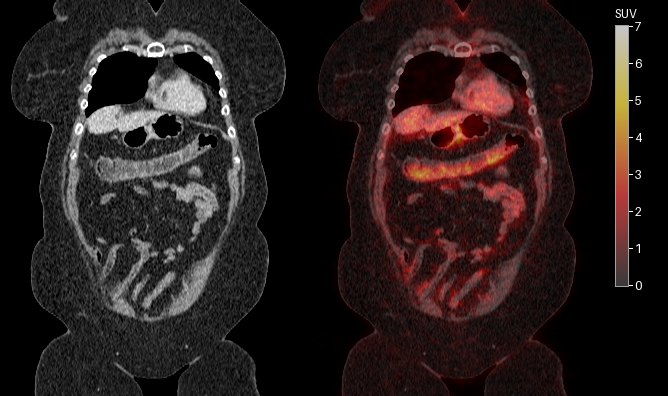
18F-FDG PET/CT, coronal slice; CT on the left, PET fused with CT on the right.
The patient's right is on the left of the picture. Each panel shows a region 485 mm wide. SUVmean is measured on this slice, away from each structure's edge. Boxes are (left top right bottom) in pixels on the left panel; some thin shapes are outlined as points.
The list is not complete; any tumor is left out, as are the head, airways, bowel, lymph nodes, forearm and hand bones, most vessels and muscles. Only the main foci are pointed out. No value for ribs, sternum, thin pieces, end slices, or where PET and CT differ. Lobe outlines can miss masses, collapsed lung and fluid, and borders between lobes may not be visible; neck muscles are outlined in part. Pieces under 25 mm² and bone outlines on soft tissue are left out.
The plane lies in the front part of the trunk.
Liver, (86 105 164 134), mean SUV 2.6. Middle lobe of the right lung (85 69 149 113): mean SUV 0.3. Upper lobe of the left lung, (174 53 218 89), mean SUV 0.3. Upper lobe of the right lung (98 53 154 72): mean SUV 0.3. Stomach with its contents (122 114 183 147): mean SUV 1.6. The right atrium is at (147 94 149 97). The right ventricle is at (155 71 204 115), mean SUV 2.2. Sternum at (147 41 163 57). Right ribs: (122 45 126 50) and (98 54 104 61) and (89 68 95 76) and (84 84 90 91) and (80 99 86 108) and (75 124 81 132) and (70 150 75 157). Left ribs: (185 45 191 52) and (204 56 212 63) and (216 71 220 78) and (219 88 225 97) and (223 105 228 115) and (228 128 234 136) and (235 156 239 160).